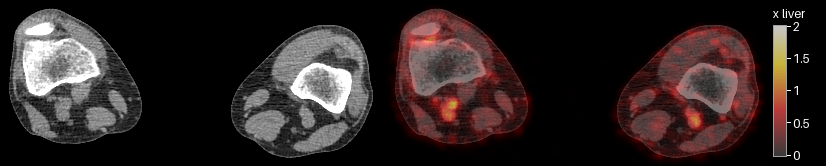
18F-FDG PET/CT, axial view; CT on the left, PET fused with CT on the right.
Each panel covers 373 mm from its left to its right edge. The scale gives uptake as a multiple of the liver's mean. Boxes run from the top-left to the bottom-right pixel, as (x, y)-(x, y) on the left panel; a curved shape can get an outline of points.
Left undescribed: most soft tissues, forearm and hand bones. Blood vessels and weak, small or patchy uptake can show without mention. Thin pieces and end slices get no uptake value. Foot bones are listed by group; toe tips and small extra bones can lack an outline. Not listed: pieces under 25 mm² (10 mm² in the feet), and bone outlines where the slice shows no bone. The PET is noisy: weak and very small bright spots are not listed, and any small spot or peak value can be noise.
Thigh level.
| Structure | Location | Uptake |
|---|---|---|
| left femur | (291, 63)-(351, 113) | mean uptake 0.1 times the liver's |
| right femur | (23, 38)-(99, 95) | mean uptake 0.1 times the liver's |
| right patella | (24, 20)-(52, 35) | - |